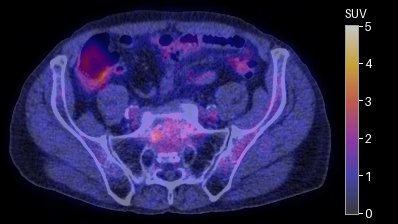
18F-FDG PET/CT, axial slice; PET fused with CT.
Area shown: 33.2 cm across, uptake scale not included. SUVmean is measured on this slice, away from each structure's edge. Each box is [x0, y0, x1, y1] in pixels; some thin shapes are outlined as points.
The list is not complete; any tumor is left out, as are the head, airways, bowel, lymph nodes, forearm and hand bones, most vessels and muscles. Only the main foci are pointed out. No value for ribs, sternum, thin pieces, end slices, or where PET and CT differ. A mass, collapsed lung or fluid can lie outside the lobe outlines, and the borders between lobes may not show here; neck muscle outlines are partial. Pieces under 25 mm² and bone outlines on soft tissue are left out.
The slice passes through the pelvis.
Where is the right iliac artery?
At [125, 105, 136, 117].
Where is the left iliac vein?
At [199, 108, 210, 118].
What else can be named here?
Right iliacus: outline 66,85 72,88 76,113 98,118 104,131 89,133 77,124 76,117 66,104; SUVmean 0.9
Left deep back muscles: [177, 188, 204, 207]; SUVmean 0.8
Left ilium: outline 276,48 286,49 289,54 284,65 286,99 282,110 244,152 233,172 230,187 211,201 203,190 203,182 228,145 231,129 233,126 252,128 270,107 274,87 271,51; SUVmean 1.1
Left iliac artery: [206, 105, 216, 113]
Left gluteus maximus: [230, 159, 292, 199]; SUVmean 0.7
Right gluteus medius: outline 33,100 47,112 53,124 92,159 96,174 79,170 43,150 34,141 26,124 26,108; SUVmean 0.8
Right gluteus maximus: [43, 160, 102, 198]; SUVmean 0.7
Right ilium: outline 57,55 67,57 64,94 68,113 86,134 93,137 104,135 110,154 132,182 133,191 127,205 120,204 108,193 93,155 54,113 51,105 53,69 49,63; SUVmean 0.9
Left iliopsoas: [216, 65, 273, 127]; SUVmean 0.9
Right psoas: [99, 86, 127, 121]; SUVmean 1.0
Left gluteus minimus: [285, 68, 293, 108]
Left gluteus medius: outline 299,75 306,80 312,94 312,116 306,133 266,164 249,173 240,173 240,165 248,152 268,132 281,125 293,110; SUVmean 0.9
Right gluteus minimus: [42, 75, 53, 114]
Right iliac vein: [130, 109, 138, 122]
Right deep back muscles: [136, 186, 164, 207]; SUVmean 0.8
Sacrum: [108, 106, 229, 199]; SUVmean 1.2